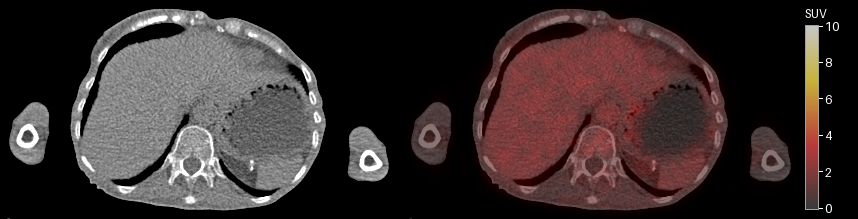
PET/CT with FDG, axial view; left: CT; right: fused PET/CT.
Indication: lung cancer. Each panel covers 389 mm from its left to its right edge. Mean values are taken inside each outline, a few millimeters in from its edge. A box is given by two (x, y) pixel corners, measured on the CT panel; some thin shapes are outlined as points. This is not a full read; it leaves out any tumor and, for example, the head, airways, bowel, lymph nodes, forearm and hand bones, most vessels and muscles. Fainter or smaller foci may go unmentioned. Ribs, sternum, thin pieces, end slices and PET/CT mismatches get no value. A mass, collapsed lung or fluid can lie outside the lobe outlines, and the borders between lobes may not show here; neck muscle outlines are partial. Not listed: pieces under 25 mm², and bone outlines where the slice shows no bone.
Lower chest and upper abdomen.
[{"structure": "liver", "location": "(84, 35)-(261, 177)", "uptake": "SUVmean 1.8"}, {"structure": "left lower lobe", "location": "(224, 167)-(269, 196)"}, {"structure": "right lower lobe", "location": "(117, 149)-(169, 183) and (82, 83)-(95, 122) and (96, 47)-(116, 80)"}, {"structure": "right middle lobe", "location": "outline (161, 24) (175, 24) (180, 29) (163, 36) (133, 40) (120, 48) (111, 48) (128, 33)"}, {"structure": "spleen", "location": "(256, 150)-(301, 189)", "uptake": "SUVmean 1.5, below the liver"}, {"structure": "stomach", "location": "(219, 77)-(310, 162)", "uptake": "SUVmean 0.6, well below the liver"}, {"structure": "aorta", "location": "(193, 103)-(218, 125)", "uptake": "SUVmean 1.9, similar to the liver"}, {"structure": "inferior vena cava", "location": "(179, 89)-(192, 102)"}, {"structure": "left deep back muscles", "location": "(196, 184)-(244, 206)", "uptake": "SUVmean 0.9"}, {"structure": "right deep back muscles", "location": "(141, 177)-(186, 200)", "uptake": "SUVmean 0.8"}, {"structure": "left humerus", "location": "(360, 150)-(381, 171)", "uptake": "SUVmean 0.6"}, {"structure": "right humerus", "location": "(17, 124)-(37, 147)", "uptake": "SUVmean 0.7"}, {"structure": "vertebrae (parts of two levels)", "location": "(168, 126)-(213, 186) and (187, 197)-(193, 202)", "uptake": "SUVmean 1.7"}, {"structure": "right ribs", "location": "(99, 47)-(107, 60) and (87, 78)-(93, 88) and (79, 100)-(84, 109) and (76, 123)-(80, 137) and (165, 156)-(170, 163) and (82, 157)-(93, 171) and (117, 186)-(132, 193)"}, {"structure": "left ribs", "location": "(302, 67)-(310, 79) and (310, 92)-(315, 103) and (315, 112)-(320, 122) and (313, 130)-(318, 145) and (213, 160)-(226, 177) and (295, 166)-(306, 180) and (253, 197)-(269, 202)"}]